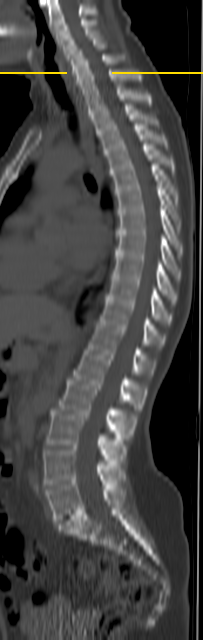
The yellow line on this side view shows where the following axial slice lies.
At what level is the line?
The line runs through the body of C6.
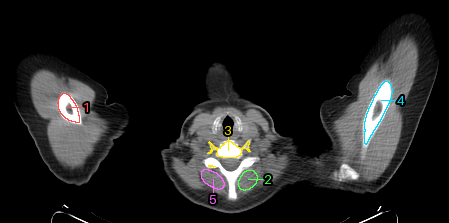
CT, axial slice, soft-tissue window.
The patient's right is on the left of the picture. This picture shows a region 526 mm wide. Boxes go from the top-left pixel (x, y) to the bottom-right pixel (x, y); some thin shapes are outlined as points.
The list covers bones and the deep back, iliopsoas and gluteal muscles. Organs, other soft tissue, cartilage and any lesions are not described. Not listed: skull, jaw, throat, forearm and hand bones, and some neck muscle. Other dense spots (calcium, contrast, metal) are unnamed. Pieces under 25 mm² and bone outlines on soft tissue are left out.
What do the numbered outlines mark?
1: right humerus
2: left deep back muscles (part)
3: C6 vertebra
4: left humerus
5: right deep back muscles (part)
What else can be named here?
Part of C7: outline (208, 158) (217, 161) (228, 172) (235, 171) (247, 158) (258, 159) (241, 169) (233, 181) (235, 197) (231, 198) (227, 177) (218, 166) (205, 164)